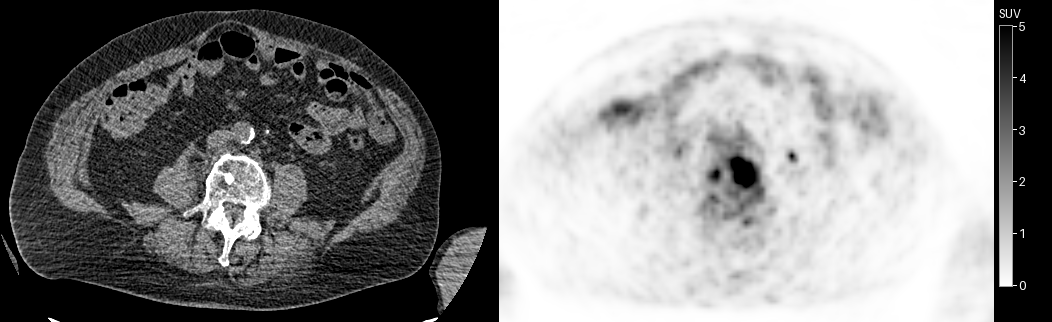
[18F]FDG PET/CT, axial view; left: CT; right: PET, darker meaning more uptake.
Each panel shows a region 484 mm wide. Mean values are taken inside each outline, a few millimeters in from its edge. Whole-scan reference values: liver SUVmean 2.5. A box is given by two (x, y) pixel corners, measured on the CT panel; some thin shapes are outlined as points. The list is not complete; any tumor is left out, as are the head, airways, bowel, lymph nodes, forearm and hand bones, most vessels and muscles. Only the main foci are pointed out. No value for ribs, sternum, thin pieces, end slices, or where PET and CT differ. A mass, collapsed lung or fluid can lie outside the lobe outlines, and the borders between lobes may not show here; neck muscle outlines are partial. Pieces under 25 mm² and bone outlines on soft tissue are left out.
The slice passes through the abdomen.
[{"structure": "aorta", "location": "(231, 121)-(254, 142)", "uptake": "SUVmean 2.0, below the liver"}, {"structure": "inferior vena cava", "location": "(207, 131)-(230, 147)", "uptake": "SUVmean 2.4, similar to the liver"}, {"structure": "left deep back muscles", "location": "(235, 234)-(307, 284)", "uptake": "SUVmean 0.7"}, {"structure": "right deep back muscles", "location": "(148, 221)-(218, 270)", "uptake": "SUVmean 0.6"}, {"structure": "left psoas", "location": "(273, 165)-(304, 217)", "uptake": "SUVmean 0.6"}, {"structure": "right psoas", "location": "(154, 149)-(198, 204)", "uptake": "SUVmean 0.9"}, {"structure": "vertebrae (parts of two levels)", "location": "(183, 156)-(268, 238) and outline (219, 214) (224, 216) (229, 230) (245, 220) (251, 226) (251, 238) (240, 235) (231, 243) (227, 265) (219, 262) (225, 245) (222, 231) (214, 229) (213, 222)", "uptake": "SUVmean 2.5 away from the focus"}]
There is a focus of increased uptake in the spine (peak above SUV 5, the top of the scale), at (230, 156)-(257, 188).